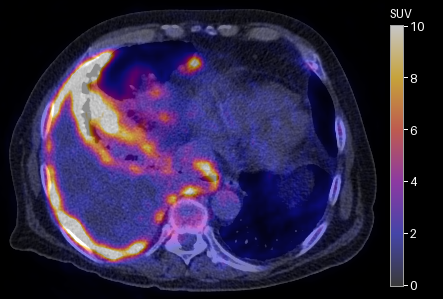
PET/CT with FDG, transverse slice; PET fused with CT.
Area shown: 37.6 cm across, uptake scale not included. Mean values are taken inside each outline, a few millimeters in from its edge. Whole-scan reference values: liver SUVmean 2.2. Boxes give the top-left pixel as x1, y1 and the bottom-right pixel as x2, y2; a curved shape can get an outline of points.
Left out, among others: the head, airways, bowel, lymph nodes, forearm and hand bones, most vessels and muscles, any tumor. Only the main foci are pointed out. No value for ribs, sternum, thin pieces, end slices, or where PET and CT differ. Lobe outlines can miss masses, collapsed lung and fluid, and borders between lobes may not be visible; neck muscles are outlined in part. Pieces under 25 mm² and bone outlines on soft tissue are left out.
Level of the lung bases and upper abdomen.
Outlined structures:
- Liver: x1=104 y1=104 x2=145 y2=142
- Left lower lobe: x1=219 y1=167 x2=331 y2=260; SUVmean about 1.0, below the liver
- Left upper lobe: x1=309 y1=75 x2=335 y2=155; SUVmean about 0.5, well below the liver
- Myocardium: x1=244 y1=104 x2=309 y2=169; SUVmean about 1.4, below the liver
- Right atrium: x1=195 y1=110 x2=223 y2=148
- Left ventricle: x1=279 y1=116 x2=300 y2=135
- Right ventricle: x1=219 y1=83 x2=294 y2=139; SUVmean about 1.3, below the liver
- Aorta: x1=212 y1=190 x2=240 y2=220; SUVmean about 2.2, similar to the liver
- Inferior vena cava: x1=176 y1=141 x2=214 y2=166; SUVmean about 2.8, above the liver
- Left deep back muscles: x1=192 y1=257 x2=234 y2=279; SUVmean about 1.1
- Right deep back muscles: x1=138 y1=253 x2=182 y2=276; SUVmean about 1.0
- Vertebrae (parts of two levels): x1=177 y1=223 x2=204 y2=233 and x1=167 y1=235 x2=180 y2=247 and x1=194 y1=235 x2=204 y2=247 and x1=165 y1=245 x2=203 y2=263
- Right ribs: x1=41 y1=103 x2=52 y2=139 and x1=41 y1=164 x2=51 y2=195 and outline 61,227 69,230 91,250 95,259 101,262 90,259 76,249 62,234 and x1=145 y1=227 x2=168 y2=256
- Left ribs: x1=312 y1=53 x2=325 y2=80 and x1=335 y1=120 x2=345 y2=151 and x1=329 y1=176 x2=339 y2=205 and x1=296 y1=224 x2=325 y2=256 and outline 208,229 226,252 239,261 258,268 236,268 219,260 206,238
An area of increased uptake lies in the chest, right of the midline, covering x1=43 y1=48 x2=178 y2=262; peak over SUV 10, where the scale ends. Increased uptake in the chest, near the midline, next to the inferior vena cava covers x1=151 y1=158 x2=221 y2=242 (peak over SUV 10, where the scale ends). A focus of increased uptake lies in the chest, near the midline, at x1=180 y1=54 x2=202 y2=73; peak over SUV 10, where the scale ends. Focal uptake in the chest, right of the midline, at x1=151 y1=111 x2=173 y2=123: peak SUV 6.5 in this picture. There is a focus of increased uptake in the chest, right of the midline (peak SUV 6.1 in this picture), at x1=147 y1=83 x2=162 y2=98. Focal uptake in the right lung field, at x1=129 y1=76 x2=134 y2=89: peak SUV 4.4 in this picture.